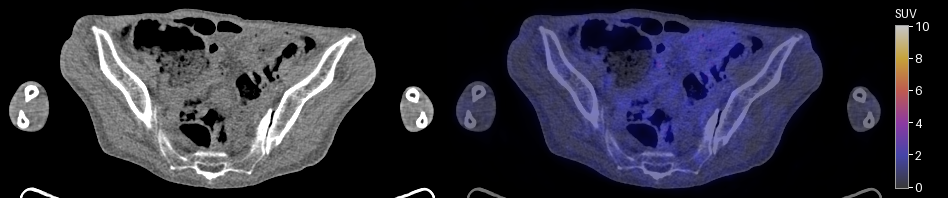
FDG PET/CT, axial view; left: CT; right: fused PET/CT.
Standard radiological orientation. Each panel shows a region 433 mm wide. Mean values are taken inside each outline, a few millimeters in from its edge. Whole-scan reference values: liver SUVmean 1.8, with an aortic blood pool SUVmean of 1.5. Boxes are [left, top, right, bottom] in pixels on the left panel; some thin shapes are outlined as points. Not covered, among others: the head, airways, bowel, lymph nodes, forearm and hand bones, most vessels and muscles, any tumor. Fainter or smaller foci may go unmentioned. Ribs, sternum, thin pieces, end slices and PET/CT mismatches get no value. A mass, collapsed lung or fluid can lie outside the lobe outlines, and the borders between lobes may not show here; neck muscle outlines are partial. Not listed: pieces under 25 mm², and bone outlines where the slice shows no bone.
The slice passes through the pelvis.
Anatomy and uptake:
- Right iliac artery: [161, 74, 167, 79]
- Left deep back muscles: [227, 176, 236, 179]
- Left gluteus maximus: outline 321,128 324,128 323,136 309,152 290,163 274,167 264,175 259,173 259,168 267,160; SUVmean about 0.7
- Right gluteus maximus: outline 105,120 158,151 166,170 156,169 146,159 117,147 105,132; SUVmean about 0.7
- Left gluteus medius: outline 359,59 366,60 369,65 366,84 351,93 329,118 314,124 301,135 294,135 299,123 316,103 344,86; SUVmean about 0.7
- Right gluteus medius: outline 71,42 78,45 79,59 86,72 135,120 135,129 120,126 70,78 65,67 65,48; SUVmean about 0.6
- Left gluteus minimus: outline 350,47 357,50 358,58 343,84 305,106 311,96 331,81 342,53; SUVmean about 0.8
- Right gluteus minimus: outline 85,34 92,37 96,61 118,88 123,101 116,98 88,69 82,52; SUVmean about 0.9
- Left iliopsoas: [279, 50, 323, 84]; SUVmean about 0.9
- Right iliopsoas: [114, 39, 155, 81]; SUVmean about 1.1
- Left ilium: outline 353,34 355,36 333,67 330,81 303,103 280,143 273,144 267,152 265,140 274,111 285,91 317,67 331,45; SUVmean about 1.1
- Right ilium: outline 93,27 109,34 118,58 144,83 152,110 150,127 134,113 127,97 100,66; SUVmean about 1.1
- Sacrum: outline 267,114 269,124 264,134 264,153 250,173 227,170 223,175 207,178 193,167 171,169 159,146 159,136 163,134 179,156 190,157 197,151 210,151 224,153 231,160 241,160 250,153 257,128; SUVmean about 1.3